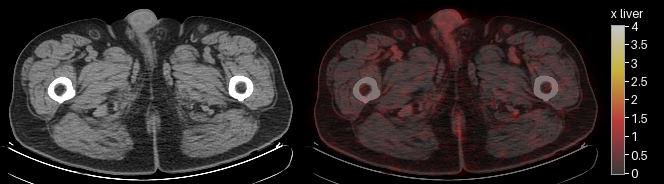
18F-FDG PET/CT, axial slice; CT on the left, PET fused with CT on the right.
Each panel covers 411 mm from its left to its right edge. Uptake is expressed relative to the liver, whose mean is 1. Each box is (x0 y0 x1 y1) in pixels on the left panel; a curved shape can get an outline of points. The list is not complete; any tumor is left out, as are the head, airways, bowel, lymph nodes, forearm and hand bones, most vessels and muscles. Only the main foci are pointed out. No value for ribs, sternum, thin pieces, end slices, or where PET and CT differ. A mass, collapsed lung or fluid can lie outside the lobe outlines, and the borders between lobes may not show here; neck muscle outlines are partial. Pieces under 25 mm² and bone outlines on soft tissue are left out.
Upper thighs.
[{"structure": "left gluteus maximus", "location": "(185 110 255 154)", "uptake": "mean uptake 0.2 times the liver's"}, {"structure": "right gluteus maximus", "location": "(53 115 129 157)", "uptake": "mean uptake 0.2 times the liver's"}, {"structure": "left femur", "location": "(229 75 252 100)", "uptake": "mean uptake 0.3 times the liver's"}, {"structure": "right femur", "location": "(48 77 74 102)", "uptake": "mean uptake 0.2 times the liver's"}]